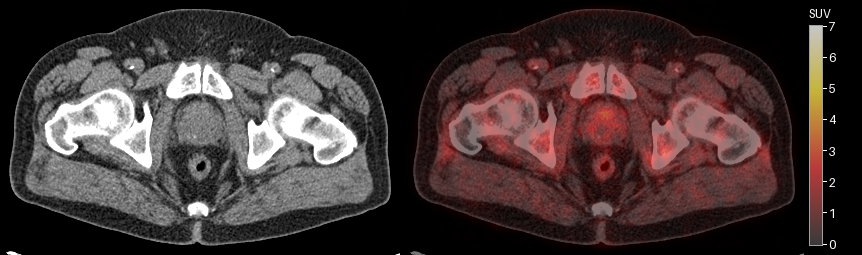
FDG PET/CT, axial view; CT on the left, PET fused with CT on the right.
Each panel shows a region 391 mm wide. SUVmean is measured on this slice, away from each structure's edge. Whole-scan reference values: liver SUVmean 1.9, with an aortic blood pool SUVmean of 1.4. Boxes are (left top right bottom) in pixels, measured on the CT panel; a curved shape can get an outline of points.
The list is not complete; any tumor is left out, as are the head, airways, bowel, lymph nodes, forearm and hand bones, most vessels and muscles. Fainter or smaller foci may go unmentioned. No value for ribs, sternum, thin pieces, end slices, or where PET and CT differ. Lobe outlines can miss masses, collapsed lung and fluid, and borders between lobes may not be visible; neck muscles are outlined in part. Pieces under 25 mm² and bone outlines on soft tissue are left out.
Pelvis.
On this slice:
Left femoral artery: (271 64 280 72)
Right femoral artery: (124 59 133 68)
Right femoral vein: (133 59 143 71)
Left gluteus maximus: (222 159 366 223); mean SUV 0.8
Right gluteus maximus: (34 155 172 223); mean SUV 0.8
Left iliopsoas muscle: (281 72 321 104); mean SUV 0.9
Right iliopsoas muscle: (85 62 123 86); mean SUV 0.7
Left acetabulum and ischium: (248 119 284 169); mean SUV 1.5
Left pubis: (202 65 230 98); mean SUV 1.6
Right pelvic bone around the acetabulum: (111 102 152 166); mean SUV 1.7
Right pubis: (167 64 200 98); mean SUV 1.8
Coccyx or lowest sacrum: (187 202 209 215)
Left femur: (266 95 355 163); mean SUV 0.9
Right femur: (45 88 134 154); mean SUV 0.9